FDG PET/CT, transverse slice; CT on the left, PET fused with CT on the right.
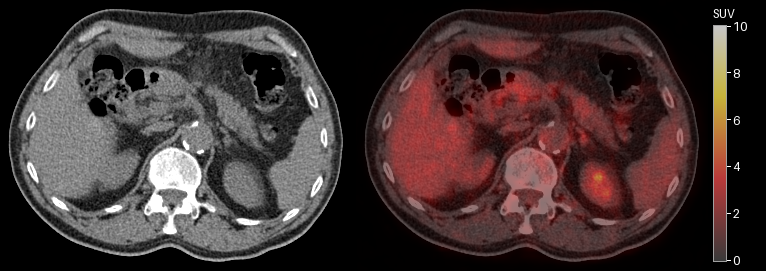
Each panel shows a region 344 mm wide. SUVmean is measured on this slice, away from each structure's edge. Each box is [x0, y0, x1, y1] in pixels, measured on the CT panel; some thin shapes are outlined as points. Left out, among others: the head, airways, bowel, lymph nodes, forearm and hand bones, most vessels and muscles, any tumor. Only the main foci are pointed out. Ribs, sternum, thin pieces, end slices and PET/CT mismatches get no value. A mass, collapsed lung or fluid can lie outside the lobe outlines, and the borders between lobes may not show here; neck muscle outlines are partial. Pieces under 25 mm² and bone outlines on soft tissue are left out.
Abdomen.
Outlined structures:
- Left adrenal gland: [219, 126, 235, 147]
- Right adrenal gland: [141, 129, 149, 136]
- Gallbladder: [75, 52, 91, 70]
- Left kidney: [224, 161, 260, 207]; SUVmean 3.1, above the liver
- Right kidney: [99, 151, 138, 188]
- Liver: [32, 68, 115, 197] and [115, 37, 183, 56]; SUVmean 2.4
- Pancreas: outline 209,85 231,95 241,108 248,111 254,121 258,147 242,139 233,130 229,118 219,114 215,98 206,93 and [159, 97, 166, 104]; SUVmean 1.9, below the liver
- Spleen: [269, 117, 320, 208]; SUVmean 1.8, below the liver
- Stomach: [142, 68, 181, 93]; SUVmean 2.2, similar to the liver
- Aorta: [181, 121, 212, 151]; SUVmean 1.8, below the liver
- Inferior vena cava: [144, 121, 169, 131]
- Portal and splenic vein: [150, 103, 168, 114] and [221, 117, 231, 128]
- Left deep back muscles: [181, 214, 257, 247]; SUVmean 0.8
- Right deep back muscles: [84, 211, 161, 241]; SUVmean 0.8
- Vertebrae (parts of two levels): [144, 148, 214, 217] and [153, 203, 166, 211] and [176, 206, 188, 213] and [164, 217, 175, 233]; SUVmean 1.7
- Right ribs: [44, 71, 58, 90] and [27, 112, 35, 128] and [27, 161, 37, 180] and [52, 197, 66, 208] and [105, 206, 120, 211]
- Left ribs: [306, 86, 317, 107] and [321, 128, 326, 145] and [312, 175, 322, 194] and [284, 208, 298, 219] and [238, 218, 260, 224]
Increased uptake in or close to the left kidney lies at [237, 172, 246, 185]; peak SUV 5.8 in this picture.